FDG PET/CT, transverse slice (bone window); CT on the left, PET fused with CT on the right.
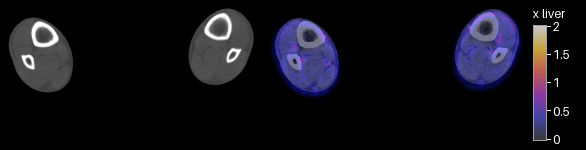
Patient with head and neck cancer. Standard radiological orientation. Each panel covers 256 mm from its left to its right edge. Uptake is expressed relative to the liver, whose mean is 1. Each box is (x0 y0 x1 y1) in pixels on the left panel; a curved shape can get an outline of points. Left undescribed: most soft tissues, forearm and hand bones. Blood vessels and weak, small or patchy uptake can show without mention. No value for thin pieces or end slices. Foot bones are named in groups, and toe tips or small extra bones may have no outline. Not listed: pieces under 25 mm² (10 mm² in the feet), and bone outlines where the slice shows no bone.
Lower legs.
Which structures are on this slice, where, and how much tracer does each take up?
On this slice:
- Left fibula: (225 47 240 63)
- Right fibula: (21 54 34 69)
- Left tibia: (204 12 232 41); mean uptake 0.1 times the liver's
- Right tibia: (30 21 58 48); mean uptake 0.1 times the liver's